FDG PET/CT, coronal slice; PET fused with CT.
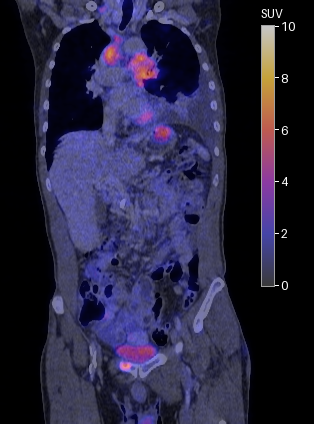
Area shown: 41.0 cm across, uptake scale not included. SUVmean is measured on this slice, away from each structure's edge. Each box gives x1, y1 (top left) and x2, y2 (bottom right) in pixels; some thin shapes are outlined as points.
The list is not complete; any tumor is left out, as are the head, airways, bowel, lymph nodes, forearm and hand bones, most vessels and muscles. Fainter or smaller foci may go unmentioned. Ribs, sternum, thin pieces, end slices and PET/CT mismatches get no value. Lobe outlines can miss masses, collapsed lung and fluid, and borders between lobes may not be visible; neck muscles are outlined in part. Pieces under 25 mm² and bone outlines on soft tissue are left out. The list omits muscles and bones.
The plane lies in the middle of the trunk.
Outlined structures:
Gallbladder: x1=94 y1=191 x2=106 y2=222; SUVmean about 0.7, below the liver
Liver: x1=49 y1=146 x2=145 y2=250 and x1=133 y1=137 x2=139 y2=142; SUVmean about 1.3
Left lower lobe: x1=154 y1=84 x2=189 y2=100
Right lower lobe: outline 74,107 78,109 86,107 93,113 101,107 101,125 89,130 84,128 69,130 59,136 54,141 50,152 51,157 48,168 45,157 48,116 61,113 66,109 73,109; SUVmean about 0.3, well below the liver
Right middle lobe: x1=48 y1=86 x2=101 y2=115; SUVmean about 0.4, well below the liver
Left upper lobe: x1=141 y1=21 x2=198 y2=93; SUVmean about 0.5, well below the liver
Right upper lobe: x1=50 y1=21 x2=108 y2=91; SUVmean about 0.3, well below the liver
Pancreas: x1=109 y1=189 x2=120 y2=207 and x1=144 y1=165 x2=159 y2=183; SUVmean about 1.4, similar to the liver
Spleen: outline 188,139 192,139 194,143 198,144 202,148 205,148 209,154 209,158 201,157 197,151 197,148 192,147 188,142; SUVmean about 1.3, similar to the liver
Stomach: x1=141 y1=126 x2=176 y2=155; SUVmean about 2.3; in or next to it: peak SUV 5.9 in this picture
Myocardium: x1=137 y1=103 x2=157 y2=125; SUVmean about 3.0, well above the liver
Left atrium: x1=108 y1=84 x2=146 y2=117; SUVmean about 1.3, similar to the liver
Right atrium: x1=102 y1=105 x2=118 y2=123; SUVmean about 0.9, below the liver
Left ventricle: x1=139 y1=107 x2=147 y2=117
Aorta: x1=123 y1=38 x2=143 y2=53; SUVmean about 1.0, below the liver
Left iliac or femoral artery: x1=175 y1=317 x2=179 y2=329
Right iliac or femoral artery: x1=90 y1=343 x2=95 y2=372
Left iliac or femoral vein: x1=170 y1=328 x2=178 y2=344
Right iliac or femoral vein: x1=96 y1=347 x2=101 y2=365
Inferior vena cava: x1=102 y1=120 x2=115 y2=151; SUVmean about 1.2, similar to the liver
Portal and splenic vein: x1=94 y1=178 x2=125 y2=194 and x1=138 y1=182 x2=146 y2=187; SUVmean about 1.3, similar to the liver
Pulmonary artery: x1=100 y1=68 x2=125 y2=85 and x1=128 y1=62 x2=140 y2=70; SUVmean about 1.1, below the liver
An area of increased uptake lies in the chest, near the midline, next to the left upper lobe, covering x1=102 y1=34 x2=158 y2=87; peak SUV 7.1 in this picture. There is a focus of increased uptake in the right hip bone (peak SUV 5.9 in this picture), at x1=121 y1=364 x2=129 y2=369. There is a focus of increased uptake in the lower neck, right of the midline (peak SUV 3.3 in this picture), at x1=99 y1=6 x2=105 y2=12.
There is also increased uptake at x1=118 y1=347 x2=152 y2=357 (peak SUV 5.4 in this picture).